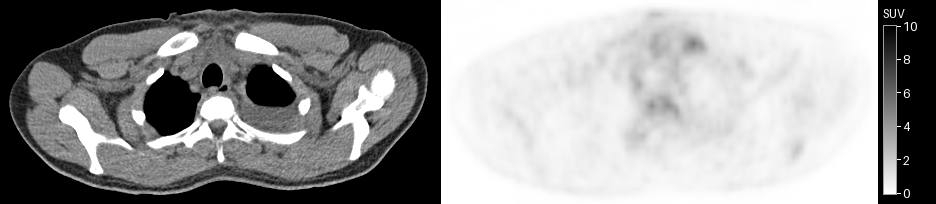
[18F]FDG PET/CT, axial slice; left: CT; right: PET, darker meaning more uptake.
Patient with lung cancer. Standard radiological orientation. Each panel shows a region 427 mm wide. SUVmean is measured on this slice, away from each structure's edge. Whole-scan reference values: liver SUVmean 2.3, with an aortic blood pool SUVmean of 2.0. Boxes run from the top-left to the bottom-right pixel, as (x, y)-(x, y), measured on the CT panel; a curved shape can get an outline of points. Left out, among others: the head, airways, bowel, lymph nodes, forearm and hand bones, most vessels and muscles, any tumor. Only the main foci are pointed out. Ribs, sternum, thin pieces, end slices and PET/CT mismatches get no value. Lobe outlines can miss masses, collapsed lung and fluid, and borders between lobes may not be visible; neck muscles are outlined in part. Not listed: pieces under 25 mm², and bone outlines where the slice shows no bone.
Level of the thoracic inlet.
[{"structure": "left upper lobe", "location": "(248, 66)-(284, 84)"}, {"structure": "right upper lobe", "location": "(145, 73)-(198, 134)", "uptake": "SUVmean 0.6, well below the liver"}, {"structure": "left thyroid lobe", "location": "(213, 52)-(228, 70)"}, {"structure": "right thyroid lobe", "location": "(208, 52)-(212, 59)"}, {"structure": "left deep back muscles", "location": "(225, 140)-(255, 163)", "uptake": "SUVmean 0.6"}, {"structure": "right deep back muscles", "location": "(183, 138)-(215, 163)", "uptake": "SUVmean 1.0"}, {"structure": "left clavicle", "location": "(236, 33)-(279, 55)"}, {"structure": "right clavicle", "location": "(156, 33)-(196, 58)", "uptake": "SUVmean 1.5"}, {"structure": "left humerus", "location": "(366, 69)-(395, 102)", "uptake": "SUVmean 0.5"}, {"structure": "left scapula", "location": "outline (363, 85) (382, 104) (364, 114) (369, 133) (359, 154) (351, 158) (354, 128) (349, 123) (337, 125) (342, 118) (342, 108) (357, 98)", "uptake": "SUVmean 1.1"}, {"structure": "right scapula", "location": "outline (67, 104) (76, 108) (94, 130) (134, 149) (128, 151) (116, 144) (97, 144) (95, 154) (101, 171) (92, 172) (89, 155) (77, 132) (58, 116) (59, 110)", "uptake": "SUVmean 1.1"}, {"structure": "vertebrae (parts of two levels)", "location": "(200, 98)-(234, 119) and (224, 121)-(250, 142) and (185, 123)-(210, 145) and (218, 149)-(223, 160)", "uptake": "SUVmean 3.3"}, {"structure": "right ribs", "location": "(147, 69)-(162, 83) and (133, 110)-(144, 123) and outline (198, 119) (200, 121) (197, 127) (179, 142) (159, 146) (148, 143) (175, 135) (191, 126)"}, {"structure": "left ribs", "location": "(273, 66)-(290, 80) and (299, 100)-(309, 114) and outline (236, 116) (244, 124) (264, 133) (290, 135) (304, 132) (298, 139) (287, 143) (259, 139) (241, 128) (234, 120)"}]
There is a focus of increased uptake in the left clavicle (peak SUV 5.2 in this picture), at (247, 39)-(257, 48). Focal uptake in the lower neck or upper chest, near the midline, next to the left thyroid lobe, at (210, 37)-(215, 54): peak SUV 3.3 in this picture.